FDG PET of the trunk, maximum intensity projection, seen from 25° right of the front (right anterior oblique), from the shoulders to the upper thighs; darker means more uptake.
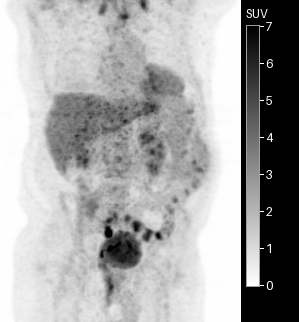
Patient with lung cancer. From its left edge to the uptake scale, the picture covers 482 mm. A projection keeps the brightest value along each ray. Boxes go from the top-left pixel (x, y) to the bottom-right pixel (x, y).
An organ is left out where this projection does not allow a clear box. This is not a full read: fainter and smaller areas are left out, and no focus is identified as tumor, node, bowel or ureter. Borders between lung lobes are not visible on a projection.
Visible uptake, head to foot:
- Heart: (108, 63) to (187, 108); SUV up to 5.4 here
- Liver: (44, 93) to (150, 181); around SUV 3.6 as projected
- Right kidney: (63, 116) to (102, 175); SUV up to 5.8 here
- Left kidney: (134, 123) to (172, 181); SUV up to 5.7 here
- Bladder: (97, 230) to (142, 270); peak above the display maximum of SUV 7
There is a focus of increased uptake in the lower neck, left of the midline (SUV up to 6.0 here), at (138, 0) to (146, 9). Focal uptake in the lower neck or upper chest, near the midline, at (118, 11) to (129, 20): SUV up to 6.0 here. A focus of increased uptake lies in the lower neck or upper chest, right of the midline, at (98, 3) to (106, 13); SUV up to 4.8 here.
Further increased uptake at (103, 221) to (113, 238), (131, 219) to (142, 232), (141, 228) to (153, 241), (106, 276) to (114, 295), (105, 212) to (118, 224) and (154, 231) to (162, 240) (brightest of these: peak above the display maximum of SUV 7) lies outside the named organs, though on this projection it may overlap them.